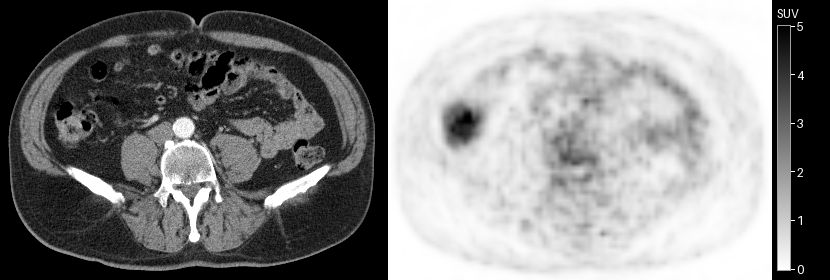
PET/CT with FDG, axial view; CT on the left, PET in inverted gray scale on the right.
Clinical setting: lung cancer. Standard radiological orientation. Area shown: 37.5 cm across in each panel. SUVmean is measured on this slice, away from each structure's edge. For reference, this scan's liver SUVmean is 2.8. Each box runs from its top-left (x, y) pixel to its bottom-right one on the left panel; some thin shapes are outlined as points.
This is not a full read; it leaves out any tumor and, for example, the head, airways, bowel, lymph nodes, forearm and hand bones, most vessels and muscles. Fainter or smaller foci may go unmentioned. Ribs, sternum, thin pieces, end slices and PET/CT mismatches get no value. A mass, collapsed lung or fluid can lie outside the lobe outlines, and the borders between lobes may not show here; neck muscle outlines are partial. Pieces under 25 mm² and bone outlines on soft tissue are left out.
Lower abdomen, at the iliac crests.
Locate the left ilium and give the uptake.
Outline (325, 164) (329, 170) (306, 190) (273, 208) (263, 205) (265, 198) (277, 189) (306, 177); SUVmean 0.9.
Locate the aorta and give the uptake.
At (174, 117) to (193, 137); SUVmean 1.9, below the liver.
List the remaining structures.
Right deep back muscles: (126, 203) to (187, 250); SUVmean 0.8
Left psoas: (216, 135) to (256, 180); SUVmean 1.0
Right gluteus medius: (86, 195) to (99, 202)
Inferior vena cava: (150, 123) to (173, 142); SUVmean 1.5, below the liver
Right ilium: outline (68, 166) (110, 184) (124, 200) (116, 203) (102, 194) (94, 193) (66, 171); SUVmean 0.8
Left deep back muscles: (202, 201) to (261, 250); SUVmean 0.8
Right psoas: (123, 135) to (156, 180); SUVmean 0.7
Vertebra: (154, 141) to (215, 240) and (216, 186) to (221, 200); SUVmean 2.2
There is increased uptake outside the named organs at (68, 112) to (85, 134) (peak above SUV 5, the top of the scale).